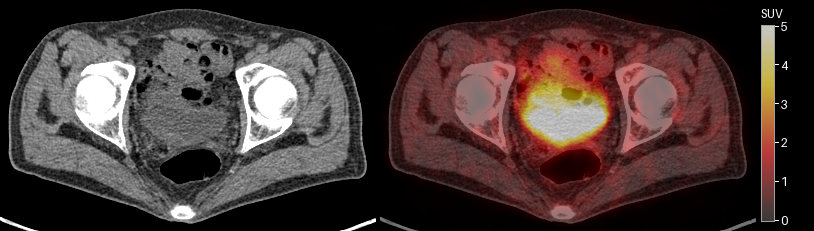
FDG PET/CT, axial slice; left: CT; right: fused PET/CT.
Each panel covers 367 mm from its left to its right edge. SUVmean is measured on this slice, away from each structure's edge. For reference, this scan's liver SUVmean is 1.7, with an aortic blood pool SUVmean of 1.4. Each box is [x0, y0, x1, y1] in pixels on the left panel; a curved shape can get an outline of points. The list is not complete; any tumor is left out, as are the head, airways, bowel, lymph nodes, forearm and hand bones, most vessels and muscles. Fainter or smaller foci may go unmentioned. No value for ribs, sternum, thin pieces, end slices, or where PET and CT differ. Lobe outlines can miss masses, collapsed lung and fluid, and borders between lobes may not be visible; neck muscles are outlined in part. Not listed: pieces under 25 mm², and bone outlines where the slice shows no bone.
The slice passes through the pelvis.
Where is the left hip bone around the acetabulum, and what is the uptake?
At [235, 63, 291, 152]; SUVmean 0.9.
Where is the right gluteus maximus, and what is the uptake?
Outline 29,129 83,144 111,156 145,184 154,200 139,199 85,172 35,162 24,148; SUVmean 0.5.
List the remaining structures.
Left external iliac or femoral artery: [256, 43, 268, 52]
Right femur: [74, 75, 115, 114]; SUVmean 0.3
Left femur: [254, 76, 297, 119]; SUVmean 0.4
Left external iliac or femoral vein: [246, 50, 257, 62]
Right gluteus minimus: [47, 81, 75, 123]; SUVmean 0.7
Right iliopsoas: [67, 33, 117, 60]; SUVmean 0.7
Right external iliac or femoral vein: [118, 46, 129, 55]
Left iliopsoas: [259, 44, 305, 66]; SUVmean 0.7
Right hip bone around the acetabulum: [79, 61, 134, 149]; SUVmean 0.8
Left gluteus medius: [312, 93, 342, 142]; SUVmean 0.7
Right external iliac or femoral artery: [107, 38, 117, 48]
Coccyx or lowest sacrum: [172, 206, 192, 219]
Left gluteus minimus: [300, 79, 325, 128]; SUVmean 0.7
Right gluteus medius: [22, 72, 51, 128]; SUVmean 0.7
Urinary bladder: [140, 93, 169, 134] and [198, 107, 227, 131]; peak above SUV 5, the top of the scale
Left gluteus maximus: outline 336,138 342,138 345,143 345,154 337,165 293,172 232,199 213,202 213,192 241,167 270,153 326,143; SUVmean 0.5
On PET there is increased uptake at [145, 92, 225, 141], in or next to the urinary bladder (peak above SUV 5, the top of the scale).